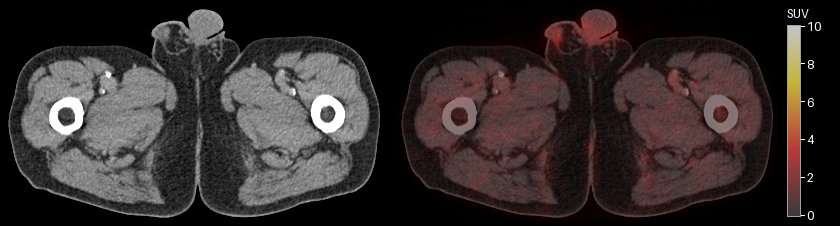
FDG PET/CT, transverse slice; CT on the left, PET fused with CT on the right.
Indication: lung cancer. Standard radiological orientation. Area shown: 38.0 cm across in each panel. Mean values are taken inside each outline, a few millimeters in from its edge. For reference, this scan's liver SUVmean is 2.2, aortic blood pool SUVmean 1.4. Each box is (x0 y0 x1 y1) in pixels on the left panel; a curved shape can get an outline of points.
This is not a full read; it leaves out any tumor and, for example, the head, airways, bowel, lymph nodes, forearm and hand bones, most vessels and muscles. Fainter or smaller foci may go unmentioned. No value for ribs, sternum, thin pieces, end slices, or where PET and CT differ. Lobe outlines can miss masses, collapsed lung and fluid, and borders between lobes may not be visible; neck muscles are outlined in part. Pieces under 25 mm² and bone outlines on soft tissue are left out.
Upper thighs.
Outlined structures:
Left gluteus maximus: (246 152 346 200); SUVmean 0.7
Right gluteus maximus: (53 150 156 200); SUVmean 0.6
Left femur: (311 94 344 132); SUVmean 0.8
Right femur: (49 97 82 134); SUVmean 0.8